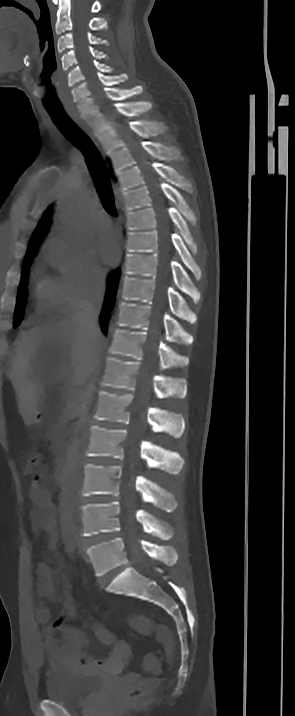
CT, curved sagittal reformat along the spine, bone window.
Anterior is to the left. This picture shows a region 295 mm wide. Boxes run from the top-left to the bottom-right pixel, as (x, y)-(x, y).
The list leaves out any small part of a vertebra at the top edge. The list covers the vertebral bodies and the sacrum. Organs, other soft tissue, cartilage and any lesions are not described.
Vertebral levels from the top down:
C2: (55, 0)-(71, 31) (only partly shown)
C3: (58, 32)-(73, 45)
C4: (62, 50)-(74, 64)
C5: (67, 67)-(82, 80)
C6: (72, 83)-(88, 98)
C7: (78, 96)-(96, 113)
T1: (89, 111)-(107, 130)
T2: (101, 128)-(120, 147)
T3: (111, 147)-(133, 167)
T4: (119, 164)-(142, 187)
T5: (123, 186)-(149, 207)
T6: (128, 207)-(155, 227)
T7: (128, 230)-(157, 249)
T8: (126, 254)-(157, 273)
T9: (123, 278)-(153, 299)
T10: (119, 302)-(149, 325)
T11: (111, 328)-(145, 355)
T12: (104, 356)-(138, 387)
L1: (97, 392)-(130, 421)
L2: (89, 426)-(125, 455)
L3: (84, 464)-(121, 493)
L4: (83, 500)-(119, 533)
L5: (89, 537)-(125, 573)
Sacrum and coccyx: (105, 564)-(194, 691)